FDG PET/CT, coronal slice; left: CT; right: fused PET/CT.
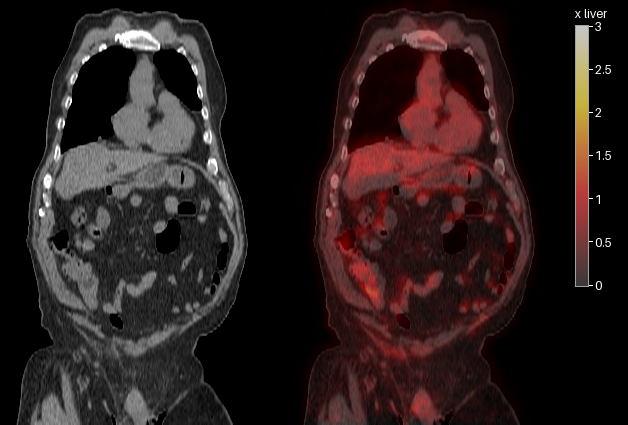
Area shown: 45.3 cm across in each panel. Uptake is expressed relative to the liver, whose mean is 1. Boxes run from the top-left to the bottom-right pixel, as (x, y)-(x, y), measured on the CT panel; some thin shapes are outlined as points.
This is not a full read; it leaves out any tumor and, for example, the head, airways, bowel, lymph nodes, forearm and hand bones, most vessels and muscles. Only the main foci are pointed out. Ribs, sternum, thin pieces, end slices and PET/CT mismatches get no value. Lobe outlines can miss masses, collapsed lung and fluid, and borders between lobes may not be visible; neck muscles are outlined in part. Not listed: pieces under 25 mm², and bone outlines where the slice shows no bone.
The plane lies in the front part of the trunk.
Anatomy and uptake:
- Liver: (55, 144)-(162, 199); here 0.8 times the whole liver's mean
- Right lower lobe: (61, 147)-(65, 149)
- Right middle lobe: (61, 97)-(121, 149); mean uptake 0.2 times the liver's
- Left upper lobe: (154, 50)-(201, 108); mean uptake 0.2 times the liver's
- Right upper lobe: (72, 47)-(134, 102); mean uptake 0.2 times the liver's
- Stomach: (111, 162)-(194, 199); mean uptake 0.5 times the liver's
- Right atrium: (113, 103)-(148, 146); mean uptake 0.7 times the liver's
- Right ventricle: (147, 103)-(194, 152); mean uptake 0.7 times the liver's
- Aorta: (129, 59)-(154, 105); mean uptake 0.8 times the liver's
- Pulmonary artery: (159, 94)-(175, 102)
- Sternum: (128, 31)-(159, 49)
- Right ribs: (99, 44)-(105, 52) and (83, 56)-(88, 65) and (71, 75)-(77, 83) and (66, 97)-(71, 108) and (58, 119)-(63, 127) and (54, 147)-(60, 158) and (44, 175)-(49, 183)
- Left ribs: (192, 66)-(196, 74) and (197, 87)-(202, 99) and (202, 109)-(207, 118) and (204, 131)-(211, 143)